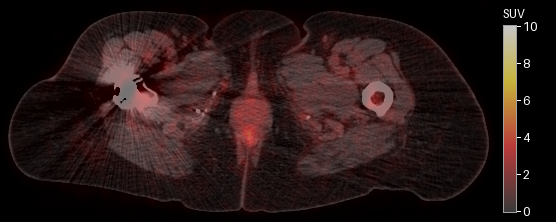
[18F]FDG PET/CT, transverse slice; fused image.
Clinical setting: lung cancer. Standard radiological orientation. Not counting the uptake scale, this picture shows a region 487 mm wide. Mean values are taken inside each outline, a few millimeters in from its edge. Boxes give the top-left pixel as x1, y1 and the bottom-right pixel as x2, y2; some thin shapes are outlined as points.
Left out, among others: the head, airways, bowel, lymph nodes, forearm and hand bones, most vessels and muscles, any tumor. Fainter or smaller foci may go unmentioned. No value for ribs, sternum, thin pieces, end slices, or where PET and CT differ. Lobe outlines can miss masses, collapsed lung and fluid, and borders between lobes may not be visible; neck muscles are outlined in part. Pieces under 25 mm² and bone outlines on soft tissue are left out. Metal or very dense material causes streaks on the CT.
Upper thighs.
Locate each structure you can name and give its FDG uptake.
Left gluteus maximus, x1=302 y1=125 x2=393 y2=173, SUVmean about 0.7. Right gluteus maximus, x1=111 y1=123 x2=190 y2=174, SUVmean about 0.7. Right ischium at x1=193 y1=111 x2=204 y2=122. Left femur x1=362 y1=81 x2=392 y2=115: SUVmean about 1.5. Right femur x1=113 y1=73 x2=156 y2=109: SUVmean about 1.0.